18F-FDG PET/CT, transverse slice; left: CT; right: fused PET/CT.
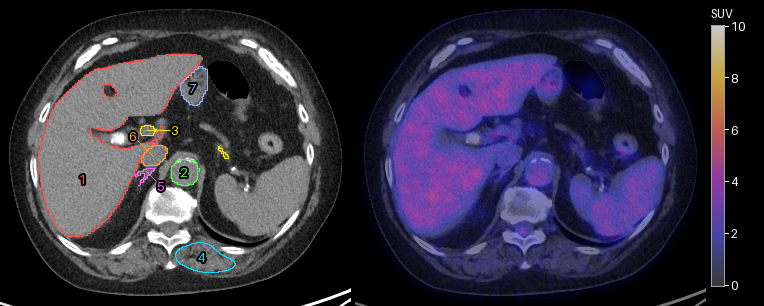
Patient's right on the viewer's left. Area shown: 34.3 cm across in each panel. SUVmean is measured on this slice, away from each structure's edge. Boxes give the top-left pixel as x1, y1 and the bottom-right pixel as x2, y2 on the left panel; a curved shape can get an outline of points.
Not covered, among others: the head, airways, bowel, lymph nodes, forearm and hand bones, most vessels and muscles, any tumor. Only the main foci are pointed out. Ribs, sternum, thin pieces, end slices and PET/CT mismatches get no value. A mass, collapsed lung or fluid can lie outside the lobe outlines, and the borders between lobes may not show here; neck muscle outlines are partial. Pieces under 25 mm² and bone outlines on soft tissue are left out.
Abdominal level.
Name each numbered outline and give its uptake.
1: liver, mean SUV 3.1
2: aorta, mean SUV 2.7, similar to the liver
3: portal or splenic vein
4: left paraspinal muscles, mean SUV 0.9
5: right adrenal
6: IVC, mean SUV 2.1, below the liver
7: stomach with its contents, mean SUV 2.6, below the liver
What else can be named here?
Lower lobe of the left lung: x1=209 y1=229 x2=234 y2=242
Spleen: x1=215 y1=156 x2=308 y2=235; mean SUV 2.5, below the liver
Right paraspinal muscles: x1=100 y1=247 x2=162 y2=274; mean SUV 0.9
Vertebrae (parts of three levels): x1=150 y1=188 x2=194 y2=208 and x1=147 y1=213 x2=181 y2=224 and x1=180 y1=230 x2=187 y2=235 and x1=148 y1=234 x2=188 y2=251 and x1=166 y1=262 x2=173 y2=268; mean SUV 1.5
Right ribs: x1=40 y1=103 x2=48 y2=122 and x1=31 y1=158 x2=36 y2=185 and x1=60 y1=237 x2=88 y2=255 and x1=112 y1=243 x2=130 y2=253
Left ribs: x1=299 y1=106 x2=307 y2=122 and x1=307 y1=145 x2=312 y2=163 and x1=274 y1=211 x2=297 y2=238 and x1=222 y1=247 x2=243 y2=253